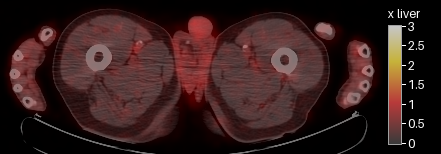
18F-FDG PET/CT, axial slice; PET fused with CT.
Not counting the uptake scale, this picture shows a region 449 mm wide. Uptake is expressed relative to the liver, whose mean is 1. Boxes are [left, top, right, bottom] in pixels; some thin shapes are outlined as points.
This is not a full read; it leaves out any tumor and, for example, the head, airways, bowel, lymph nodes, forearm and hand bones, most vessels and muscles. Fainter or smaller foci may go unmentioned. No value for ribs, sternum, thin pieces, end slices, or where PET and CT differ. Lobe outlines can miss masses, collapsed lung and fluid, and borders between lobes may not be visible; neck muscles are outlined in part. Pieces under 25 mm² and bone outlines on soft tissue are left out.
Upper thighs.
| Structure | Location | Uptake |
|---|---|---|
| left gluteus maximus | [259, 91, 290, 124] | mean uptake 0.2 times the liver's |
| right gluteus maximus | [93, 90, 129, 123] | mean uptake 0.3 times the liver's |
| left femur | [271, 47, 297, 73] | mean uptake 0.2 times the liver's |
| right femur | [86, 44, 111, 71] | mean uptake 0.2 times the liver's |